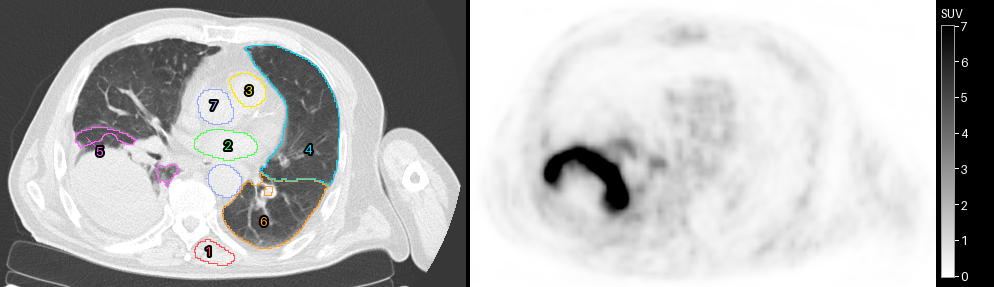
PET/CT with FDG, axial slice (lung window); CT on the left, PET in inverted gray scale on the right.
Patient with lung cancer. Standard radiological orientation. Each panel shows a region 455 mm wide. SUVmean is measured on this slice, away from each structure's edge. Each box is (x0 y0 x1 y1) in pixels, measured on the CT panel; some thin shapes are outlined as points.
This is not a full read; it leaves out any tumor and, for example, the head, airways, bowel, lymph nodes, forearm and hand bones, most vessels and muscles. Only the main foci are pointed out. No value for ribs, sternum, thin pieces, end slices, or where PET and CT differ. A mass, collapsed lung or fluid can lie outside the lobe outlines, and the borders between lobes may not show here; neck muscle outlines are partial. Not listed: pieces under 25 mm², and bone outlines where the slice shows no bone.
Chest.
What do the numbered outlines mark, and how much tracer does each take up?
1: left deep back muscles, SUVmean about 0.6
2: left atrium, SUVmean about 1.2
3: right ventricular outflow tract at its junction with the pulmonary artery, SUVmean about 1.1
4: left upper lobe, SUVmean about 0.3
5: right lower lobe
6: left lower lobe, SUVmean about 0.5
7: aorta, SUVmean about 1.2
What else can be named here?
Right middle lobe: (72 53 181 141); SUVmean about 0.5
Right upper lobe: (112 39 219 103); SUVmean about 0.2
Myocardium: (260 119 276 135)
Right atrium: (188 89 197 101)
Right deep back muscles: (146 236 182 260); SUVmean about 0.8
Left humerus: (402 161 427 191); SUVmean about 0.4
Left scapula: (320 247 327 255)
Right scapula: (29 183 44 207)
Sternum: (203 25 240 42)
Vertebrae (parts of three levels): (169 179 181 192) and (172 215 185 229) and (195 219 208 231) and (174 229 208 249) and (185 253 190 260)
Right ribs: (121 33 145 45) and outline 86,69 87,74 77,93 73,108 71,111 66,112 69,96 75,82 81,72 and (54 145 65 178) and (60 192 79 226) and outline 166,207 173,220 154,244 130,251 108,249 146,234 161,222
Left ribs: (297 47 334 88) and (339 135 345 171) and (322 189 339 220) and outline 213,211 215,211 218,227 241,247 245,254 232,249 210,228 207,220 and (278 235 311 258)
Increased uptake in the chest, right of the midline, next to the right lower lobe covers (71 138 170 218) (peak over SUV 7, where the scale ends). Focal uptake in the chest, near the midline, next to the right lower lobe, at (179 158 195 168): peak SUV 3.6 in this picture.